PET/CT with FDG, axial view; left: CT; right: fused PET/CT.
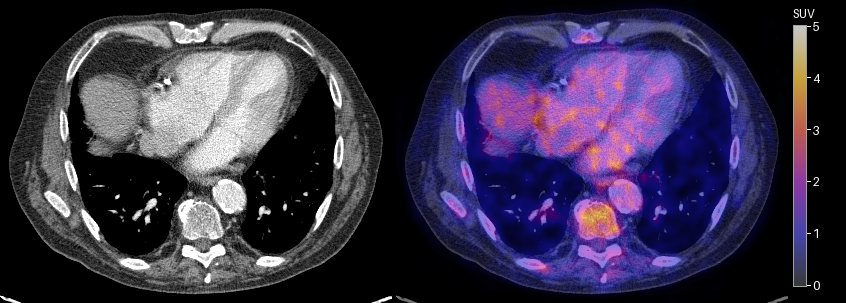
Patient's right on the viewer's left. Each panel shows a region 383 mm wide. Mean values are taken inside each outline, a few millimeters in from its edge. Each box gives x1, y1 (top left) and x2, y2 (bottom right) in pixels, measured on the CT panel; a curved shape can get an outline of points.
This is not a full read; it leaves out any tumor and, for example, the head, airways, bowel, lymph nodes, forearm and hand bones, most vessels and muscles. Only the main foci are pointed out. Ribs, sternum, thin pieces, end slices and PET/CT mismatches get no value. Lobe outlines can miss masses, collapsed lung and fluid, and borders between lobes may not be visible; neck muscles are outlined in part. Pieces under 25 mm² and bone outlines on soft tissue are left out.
Lower chest and upper abdomen.
Liver, x1=81 y1=77 x2=136 y2=146, SUVmean 2.1. Left lower lobe x1=242 y1=130 x2=335 y2=253: SUVmean 0.7. Right lower lobe x1=72 y1=145 x2=184 y2=256: SUVmean 0.8. The right middle lobe is at x1=68 y1=76 x2=93 y2=146. Left upper lobe x1=285 y1=74 x2=333 y2=136: SUVmean 0.7. Myocardium, outline 262,51 276,51 289,57 295,71 292,96 281,124 267,144 252,155 239,155 237,151 259,135 279,102 287,82 285,63 278,58 257,62 239,83 232,102 216,119 213,129 208,126 205,114 226,77 240,63, SUVmean 1.5. Left atrium x1=186 y1=133 x2=236 y2=172: SUVmean 2.3. The right atrium is at x1=139 y1=90 x2=202 y2=155, SUVmean 2.0. Left ventricle, x1=214 y1=59 x2=286 y2=150, SUVmean 1.6. Right ventricle x1=163 y1=46 x2=259 y2=116: SUVmean 1.8. The aorta is at x1=213 y1=180 x2=245 y2=213, SUVmean 2.0. Inferior vena cava at x1=140 y1=134 x2=161 y2=155. Left deep back muscles x1=214 y1=260 x2=253 y2=281: SUVmean 1.2. Right deep back muscles, x1=154 y1=260 x2=200 y2=284, SUVmean 1.1. Right scapula: x1=46 y1=192 x2=69 y2=215. The sternum is at x1=176 y1=28 x2=206 y2=41. Vertebrae (parts of two levels) x1=179 y1=200 x2=222 y2=239 and x1=182 y1=247 x2=224 y2=266 and x1=205 y1=274 x2=210 y2=281: SUVmean 3.1. Right ribs: outline 85,45 92,47 79,63 72,78 66,81 69,65 and x1=60 y1=111 x2=67 y2=141 and x1=65 y1=162 x2=76 y2=190 and x1=83 y1=211 x2=99 y2=239 and x1=122 y1=259 x2=149 y2=269. The left ribs are at x1=293 y1=37 x2=313 y2=55 and x1=330 y1=76 x2=341 y2=107 and x1=334 y1=137 x2=342 y2=169 and x1=313 y1=194 x2=330 y2=230 and x1=256 y1=257 x2=281 y2=266.